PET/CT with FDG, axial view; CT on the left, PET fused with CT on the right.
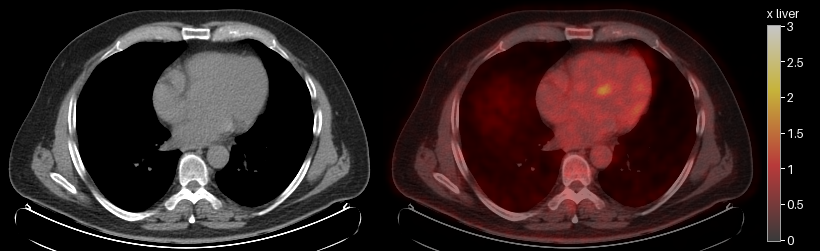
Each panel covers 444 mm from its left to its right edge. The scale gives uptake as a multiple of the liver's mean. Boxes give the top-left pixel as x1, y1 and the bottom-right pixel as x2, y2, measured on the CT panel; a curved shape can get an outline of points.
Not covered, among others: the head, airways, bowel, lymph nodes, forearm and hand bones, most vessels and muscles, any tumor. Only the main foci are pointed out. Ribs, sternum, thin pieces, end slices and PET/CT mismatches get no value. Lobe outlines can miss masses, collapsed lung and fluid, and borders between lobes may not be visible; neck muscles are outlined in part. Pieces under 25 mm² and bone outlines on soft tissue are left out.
The slice passes through the chest.
The left lower lobe is at x1=215 y1=88 x2=313 y2=207, mean uptake 0.3 times the liver's. Right lower lobe, x1=76 y1=105 x2=180 y2=210, mean uptake 0.4 times the liver's. Right middle lobe x1=78 y1=42 x2=185 y2=122: mean uptake 0.3 times the liver's. Left upper lobe, outline 249,40 258,41 280,55 305,85 284,95 266,113 270,98 269,74 259,51, mean uptake 0.2 times the liver's. Myocardium outline 245,57 255,58 262,63 267,74 268,88 263,106 254,120 244,127 235,127 233,123 249,112 258,96 259,80 256,71 249,65 243,65 235,72 224,91 214,93 209,89 234,62: mean uptake 1.1 times the liver's. Left atrium x1=173 y1=110 x2=232 y2=145: mean uptake 0.8 times the liver's. Right atrium, x1=152 y1=71 x2=185 y2=122, mean uptake 0.8 times the liver's. The left ventricle is at x1=205 y1=66 x2=258 y2=122, mean uptake 0.8 times the liver's. Right ventricle, x1=178 y1=52 x2=239 y2=88, mean uptake 0.8 times the liver's. The aorta is at x1=206 y1=145 x2=228 y2=168, mean uptake 0.8 times the liver's. The left deep back muscles are at x1=196 y1=201 x2=228 y2=221, mean uptake 0.4 times the liver's. The right deep back muscles are at x1=161 y1=201 x2=189 y2=222, mean uptake 0.4 times the liver's. Right scapula at x1=51 y1=173 x2=75 y2=192. Sternum at x1=182 y1=27 x2=209 y2=39. Vertebrae (parts of two levels), x1=179 y1=155 x2=207 y2=185 and x1=165 y1=189 x2=220 y2=209 and x1=189 y1=214 x2=194 y2=222, mean uptake 0.8 times the liver's. Right ribs: x1=102 y1=43 x2=119 y2=58 and x1=68 y1=99 x2=75 y2=138 and outline 69,145 73,145 76,148 87,181 82,180 72,159 and outline 98,198 132,214 147,212 157,206 162,206 162,208 160,212 129,220 111,212. The left ribs are at x1=271 y1=42 x2=287 y2=58 and x1=306 y1=78 x2=315 y2=98 and x1=313 y1=112 x2=321 y2=135 and outline 306,160 309,160 309,164 296,187 272,209 262,214 256,214 266,210 279,199.